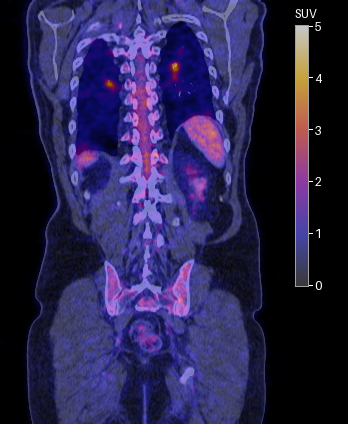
[18F]FDG PET/CT, coronal reformat; fused image.
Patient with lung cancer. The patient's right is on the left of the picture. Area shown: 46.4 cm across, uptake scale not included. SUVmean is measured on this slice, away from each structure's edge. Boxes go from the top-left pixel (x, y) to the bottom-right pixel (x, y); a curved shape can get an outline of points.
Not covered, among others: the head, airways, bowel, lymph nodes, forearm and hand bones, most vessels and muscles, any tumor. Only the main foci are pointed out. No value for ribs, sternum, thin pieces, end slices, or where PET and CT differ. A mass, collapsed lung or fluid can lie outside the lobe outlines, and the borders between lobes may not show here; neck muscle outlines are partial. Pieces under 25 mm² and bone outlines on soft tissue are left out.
The plane lies in the back part of the trunk.
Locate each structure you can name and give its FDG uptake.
Left kidney: (192, 178) to (205, 196). The liver is at (78, 156) to (95, 166). The left lower lobe is at (158, 23) to (213, 136), SUVmean about 0.9. Right lower lobe, (76, 45) to (119, 155), SUVmean about 0.9. The right upper lobe is at (87, 39) to (104, 53). Spleen, (183, 116) to (224, 168), SUVmean about 2.2. Left deep back muscles (152, 223) to (193, 275) and (142, 0) to (163, 31) and (166, 212) to (172, 219): SUVmean about 0.7. Right deep back muscles, (101, 206) to (141, 282) and (114, 2) to (135, 35), SUVmean about 0.7. Left gluteus maximus, (187, 289) to (246, 423) and (173, 390) to (184, 404) and (171, 379) to (172, 385), SUVmean about 0.6. The right gluteus maximus is at (53, 276) to (123, 423), SUVmean about 0.6. Left gluteus medius, (190, 263) to (212, 303), SUVmean about 0.7. Right gluteus medius: (96, 268) to (102, 282). Left ilium (173, 259) to (193, 316): SUVmean about 2.0. Left ischium at (180, 368) to (193, 382). The right ilium is at (104, 261) to (120, 314), SUVmean about 1.8. Sacrum (115, 278) to (175, 314): SUVmean about 1.6. Left scapula, outline (230, 0) (236, 0) (236, 3) (225, 23) (227, 24) (226, 29) (229, 38) (230, 83) (227, 100) (224, 102) (223, 98) (229, 85) (228, 45) (225, 24) (215, 12) (210, 10) (206, 12) (203, 8) (215, 9) (221, 13) (226, 10), SUVmean about 0.5. The right scapula is at outline (40, 11) (42, 11) (44, 15) (44, 18) (49, 23) (52, 23) (53, 24) (57, 24) (60, 21) (62, 21) (63, 23) (66, 23) (69, 17) (72, 16) (72, 13) (72, 20) (71, 22) (70, 23) (61, 23) (60, 25) (57, 25) (56, 26) (56, 29) (55, 30) (56, 48) (54, 54) (54, 61) (56, 68) (56, 78) (55, 78) (55, 75) (54, 74) (54, 66) (53, 65) (53, 54) (54, 53) (54, 47) (55, 46) (54, 32) (51, 26) (48, 23) (45, 22) (42, 18) (38, 18) (38, 15). Vertebrae (parts of 16 levels) (138, 0) to (140, 10) and (136, 15) to (140, 23) and (154, 19) to (160, 25) and (133, 26) to (144, 37) and (117, 34) to (158, 50) and (125, 49) to (135, 59) and (142, 49) to (150, 57) and (131, 62) to (133, 74) and (145, 64) to (148, 80) and (131, 83) to (134, 93) and (145, 83) to (151, 95) and (132, 99) to (136, 108) and (147, 99) to (151, 110) and (132, 114) to (137, 125) and (148, 114) to (153, 125) and (131, 129) to (138, 143) and (150, 131) to (155, 142) and (131, 146) to (141, 166) and (151, 150) to (158, 164) and outline (135, 167) (139, 173) (138, 177) (141, 180) (144, 178) (145, 182) (148, 181) (152, 169) (155, 169) (158, 174) (163, 176) (160, 183) (157, 181) (154, 184) (153, 196) (149, 196) (147, 185) (144, 186) (144, 196) (139, 198) (138, 184) (135, 181) (125, 181) (124, 183) (119, 181) (120, 178) (130, 176) and (132, 189) to (137, 202) and (155, 189) to (171, 202) and (137, 201) to (156, 220) and (158, 212) to (160, 222) and (132, 214) to (137, 224) and (173, 218) to (178, 224) and (143, 223) to (150, 237) and (158, 235) to (158, 245) and (159, 235) to (163, 245) and (143, 248) to (148, 262) and (143, 265) to (150, 277): SUVmean about 1.4. Right ribs at (89, 23) to (99, 29) and (100, 34) to (116, 40) and (77, 39) to (89, 52) and (113, 49) to (124, 55) and (73, 58) to (81, 70) and (120, 62) to (128, 72) and (70, 77) to (77, 89) and (125, 79) to (130, 89) and (125, 94) to (131, 104) and (70, 98) to (75, 112) and (125, 113) to (130, 121) and (68, 120) to (74, 134) and (122, 133) to (129, 140) and (70, 144) to (74, 158) and (120, 154) to (128, 164) and (71, 173) to (77, 183) and (84, 191) to (88, 198). Left ribs at (162, 15) to (199, 25) and (157, 30) to (164, 38) and (196, 32) to (205, 40) and (151, 45) to (159, 53) and (204, 49) to (211, 59) and (149, 60) to (155, 72) and (208, 68) to (215, 78) and (150, 79) to (155, 87) and (212, 86) to (217, 98) and (151, 92) to (157, 104) and (154, 109) to (158, 119) and (216, 111) to (222, 123) and (156, 128) to (161, 138) and (225, 139) to (228, 151) and (159, 154) to (166, 162) and (227, 173) to (229, 183).
There is a focus of increased uptake in the left lung field, in or next to the left lower lobe (peak SUV 4.3 in this picture), at (173, 66) to (176, 70).